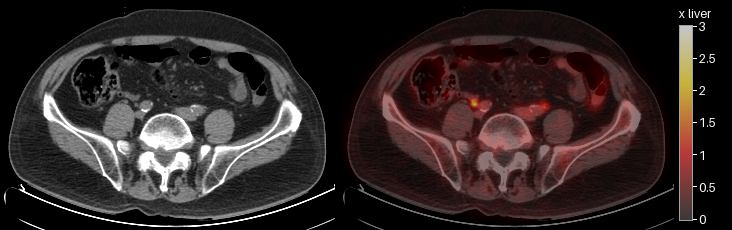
FDG PET/CT, axial view; left: CT; right: fused PET/CT.
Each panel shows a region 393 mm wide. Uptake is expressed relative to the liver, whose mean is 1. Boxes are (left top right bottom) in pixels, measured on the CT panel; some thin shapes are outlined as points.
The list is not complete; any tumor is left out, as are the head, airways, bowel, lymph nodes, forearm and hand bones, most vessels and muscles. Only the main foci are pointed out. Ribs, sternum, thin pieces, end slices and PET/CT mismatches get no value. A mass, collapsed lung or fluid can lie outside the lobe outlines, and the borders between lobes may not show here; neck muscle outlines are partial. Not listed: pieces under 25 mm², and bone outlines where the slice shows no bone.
Pelvis.
[{"structure": "left iliac artery", "location": "(190 104 205 114)"}, {"structure": "right iliac artery", "location": "(140 100 152 111)"}, {"structure": "left iliac vein", "location": "(174 107 196 121)"}, {"structure": "right iliac vein", "location": "(135 110 144 118)"}, {"structure": "left deep back muscles", "location": "(171 173 198 201)", "uptake": "mean uptake 0.3 times the liver's"}, {"structure": "right deep back muscles", "location": "(125 166 158 198)", "uptake": "mean uptake 0.3 times the liver's"}, {"structure": "left gluteus medius", "location": "outline 285,134 290,135 290,143 280,156 238,176 230,176 231,169 239,160", "uptake": "mean uptake 0.3 times the liver's"}, {"structure": "right gluteus medius", "location": "outline 48,123 56,124 79,139 95,158 97,168 90,167 60,146 50,135", "uptake": "mean uptake 0.3 times the liver's"}, {"structure": "left psoas", "location": "(203 110 232 141)", "uptake": "mean uptake 0.3 times the liver's"}, {"structure": "left iliopsoas", "location": "(262 126 268 131)"}, {"structure": "left iliacus", "location": "(234 141 242 144)"}, {"structure": "right psoas", "location": "(104 104 133 136)", "uptake": "mean uptake 0.3 times the liver's"}, {"structure": "left ilium", "location": "outline 284,101 289,101 300,113 297,127 241,155 229,167 223,181 204,193 202,182 216,149 242,146 265,135 275,125", "uptake": "mean uptake 0.4 times the liver's"}, {"structure": "right ilium", "location": "outline 46,94 51,96 58,111 70,125 110,142 122,179 119,190 103,174 87,143 45,116", "uptake": "mean uptake 0.4 times the liver's"}, {"structure": "sacrum", "location": "(117 141 129 154) and (201 146 209 157)"}, {"structure": "vertebra", "location": "(140 114 192 149) and outline 148,156 163,168 170,166 176,157 180,157 185,167 172,170 166,178 166,189 162,190 161,174 153,168 143,167", "uptake": "mean uptake 0.3 times the liver's"}]